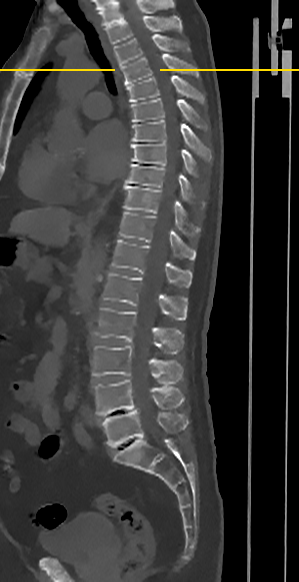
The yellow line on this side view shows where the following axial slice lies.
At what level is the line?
The line crosses the T4 vertebral body.
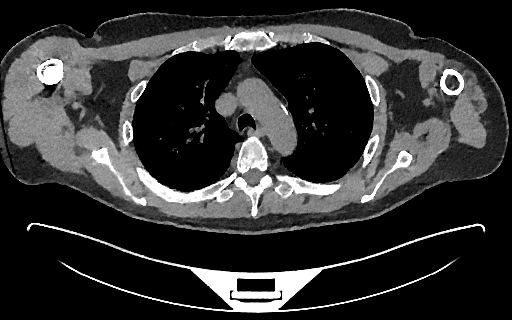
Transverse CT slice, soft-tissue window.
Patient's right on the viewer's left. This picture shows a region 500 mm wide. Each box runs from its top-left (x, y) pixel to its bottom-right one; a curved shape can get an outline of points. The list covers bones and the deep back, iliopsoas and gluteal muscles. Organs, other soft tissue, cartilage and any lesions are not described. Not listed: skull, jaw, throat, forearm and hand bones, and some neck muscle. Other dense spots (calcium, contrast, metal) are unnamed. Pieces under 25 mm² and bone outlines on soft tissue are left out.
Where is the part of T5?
At (275, 185) to (292, 197) and (216, 189) to (234, 202) and (261, 175) to (271, 184) and (235, 177) to (244, 187).
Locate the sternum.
At (226, 32) to (275, 49).
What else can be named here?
Left 4th rib: (363, 135) to (377, 166)
Left deep back muscles: (261, 190) to (299, 213)
T4 vertebra: (236, 139) to (268, 173) and (245, 188) to (264, 216)
Right 3rd rib: (131, 81) to (145, 100)
Right 5th rib: outline (137, 167) (176, 193) (192, 193) (226, 180) (234, 173) (236, 175) (212, 198) (175, 202) (164, 199) (147, 186)
Left scapula: outline (402, 151) (406, 151) (412, 157) (409, 165) (396, 168) (388, 173) (374, 197) (369, 200) (362, 200) (364, 195) (370, 195) (375, 191) (385, 174) (396, 164)
Right 4th rib: (123, 121) to (131, 143)
Left 5th rib: (283, 177) to (340, 194)
Right humerus: (37, 59) to (63, 82)
Right scapula: outline (103, 148) (108, 152) (112, 168) (122, 178) (129, 193) (133, 197) (143, 198) (145, 204) (136, 202) (126, 193) (120, 178) (110, 170) (108, 165) (96, 161) (92, 154) (93, 151)
Right deep back muscles: (214, 192) to (250, 214)
Left 2nd rib: (304, 33) to (328, 43)
Left humerus: (441, 68) to (464, 95)
Right 2nd rib: (174, 41) to (197, 54)
Left 3rd rib: (366, 75) to (379, 103)